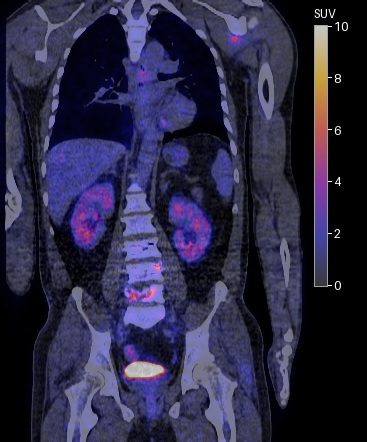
18F-FDG PET/CT, coronal reformat; PET fused with CT.
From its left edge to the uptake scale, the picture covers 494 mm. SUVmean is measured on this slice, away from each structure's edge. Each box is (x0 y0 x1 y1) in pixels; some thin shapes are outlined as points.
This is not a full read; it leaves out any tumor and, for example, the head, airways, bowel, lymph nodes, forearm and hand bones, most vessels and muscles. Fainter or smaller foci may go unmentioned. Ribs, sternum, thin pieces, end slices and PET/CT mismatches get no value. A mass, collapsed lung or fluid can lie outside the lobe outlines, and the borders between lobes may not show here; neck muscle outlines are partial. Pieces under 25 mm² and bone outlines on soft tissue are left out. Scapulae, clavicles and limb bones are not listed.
The plane lies in the middle of the trunk.
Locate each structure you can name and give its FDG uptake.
The left adrenal gland is at (159 178 169 192). Right adrenal gland: (104 163 116 175). Left kidney, (168 197 210 261), SUVmean 3.1, above the liver. Right kidney, (70 182 114 248), SUVmean 3.1, above the liver. Liver, (47 139 124 224), SUVmean 1.7. Left lower lobe at outline 197,112 196,119 205,120 207,128 212,134 210,132 195,132 187,136 173,136 164,141 165,133 170,133 171,135 175,131 187,129 193,125 and (216 135 228 141). The right lower lobe is at (49 66 130 147) and (117 77 127 93), SUVmean 0.6, well below the liver. Left upper lobe (148 13 226 136): SUVmean 0.4, well below the liver. The right upper lobe is at (62 15 126 80), SUVmean 0.4, well below the liver. Pancreas, (192 185 202 201), SUVmean 0.9, below the liver. Spleen, (211 148 232 196), SUVmean 1.5, similar to the liver. Stomach, (162 144 189 166), SUVmean 1.6, similar to the liver. Myocardium (162 94 194 128): SUVmean 1.2, below the liver. Left ventricle: (171 107 179 113). Aorta, (137 122 157 183) and (145 43 163 80), SUVmean 1.3, below the liver. The portal and splenic vein is at (188 176 198 183). Pulmonary artery (159 62 174 72): SUVmean 1.3, below the liver. The left gluteus medius is at (217 296 249 368), SUVmean 0.7. Right gluteus medius (48 298 81 387): SUVmean 0.7. Left gluteus minimus, (208 324 231 372), SUVmean 0.7. Right gluteus minimus outline 84,331 88,333 90,339 88,359 81,372 64,383 74,372 80,359: SUVmean 0.7. Left psoas (155 221 184 301): SUVmean 0.6. Left iliopsoas (184 298 212 329): SUVmean 0.5. Right psoas (102 221 124 299): SUVmean 0.6. Right iliopsoas, (84 296 108 329), SUVmean 0.5. Left hip bone outline 219,281 224,283 229,293 226,301 220,305 213,315 209,326 208,351 212,354 213,360 206,364 205,362 200,364 195,369 193,374 197,387 186,389 183,392 181,378 184,370 184,358 186,357 186,335 196,330 213,310 214,302 216,301 216,287 and (169 403 178 417): SUVmean 1.0. Right hip bone outline 74,287 80,288 81,306 94,329 100,333 108,333 108,359 111,363 111,370 116,384 117,400 113,394 100,392 103,385 101,376 92,374 85,368 90,353 91,335 71,295 71,290 and (121 405 132 420): SUVmean 1.0. Sacrum, (125 305 164 327), SUVmean 2.0. Vertebrae (parts of 10 levels), (112 0 121 3) and (123 0 133 8) and (142 0 157 6) and (123 7 148 25) and (128 28 145 42) and (128 43 143 55) and (128 185 138 190) and (123 193 148 211) and (121 214 155 235) and (123 238 159 259) and (126 262 163 282) and (125 285 163 301), SUVmean 1.8 outside the foci. Right ribs: (110 7 116 14) and (123 24 126 29) and (74 28 84 36) and (64 49 69 57) and (57 67 63 78) and (53 86 58 95) and (51 99 57 111) and (49 116 53 126) and (44 137 48 151) and (41 161 45 175) and (43 191 47 205) and (49 227 52 233). Left ribs: outline 161,0 166,0 167,2 169,2 175,9 179,11 185,20 182,20 177,14 172,12 166,6 162,5 and (150 9 156 14) and (195 30 205 38) and (211 49 216 57) and (216 67 222 78) and (220 84 224 95) and (220 101 226 111) and (224 118 231 132) and (230 140 235 153) and (234 169 238 181) and (232 204 237 211).
Increased uptake in or close to the left kidney lies at (176 206 180 211), (186 245 191 254) and (194 219 197 227); highest among them: peak SUV 5.2 in this picture. On PET there is increased uptake at (77 225 91 241), (78 212 83 220) and (105 204 108 205), in or next to the right kidney (highest among them: peak SUV 5.2 in this picture).
There is a focus of increased uptake in the spine (peak SUV 6.0 in this picture), at (153 264 160 269). There is a focus of increased uptake in the spine (peak SUV 5.9 in this picture), at (145 287 155 299). Focal uptake in the spine, at (128 292 136 301): peak SUV 5.8 in this picture. A focus of increased uptake lies at the level of the chest, 16 cm left of the midline, at (229 34 241 44); peak SUV 5.3 in this picture. A focus of increased uptake lies in the chest, left of the midline, at (137 69 144 81); peak SUV 3.7 in this picture.
There is increased uptake at (123 361 164 379) (peak above SUV 10, the top of the scale).